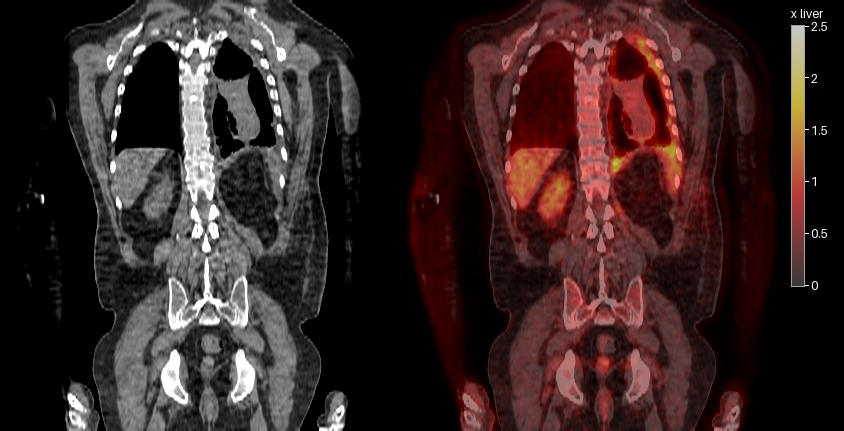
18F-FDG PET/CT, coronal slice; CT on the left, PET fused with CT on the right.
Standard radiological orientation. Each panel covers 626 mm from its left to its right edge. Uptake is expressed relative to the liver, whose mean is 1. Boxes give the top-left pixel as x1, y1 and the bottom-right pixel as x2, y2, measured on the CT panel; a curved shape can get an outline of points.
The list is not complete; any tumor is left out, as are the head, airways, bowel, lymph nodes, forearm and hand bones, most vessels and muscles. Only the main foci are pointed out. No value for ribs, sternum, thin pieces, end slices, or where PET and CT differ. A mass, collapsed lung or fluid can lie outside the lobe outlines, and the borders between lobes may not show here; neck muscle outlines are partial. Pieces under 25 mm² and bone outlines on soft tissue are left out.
The plane lies in the back part of the trunk.
[{"structure": "right kidney", "location": "x1=144 y1=181 x2=173 y2=218", "uptake": "about 1.2 x liver"}, {"structure": "liver", "location": "x1=113 y1=147 x2=165 y2=208", "uptake": "here 1.1 times the whole liver's mean"}, {"structure": "lower lobe of the left lung", "location": "outline 226,37 235,47 250,56 252,68 257,69 259,74 262,75 264,90 272,112 270,127 273,128 274,143 253,143 260,133 261,125 255,106 248,93 250,75 245,74 244,77 237,77 236,80 231,80 230,77 228,80 223,80 222,77 217,77 215,74 216,56 and x1=213 y1=94 x2=241 y2=155", "uptake": "about 0.4 x liver"}, {"structure": "lower lobe of the right lung", "location": "x1=116 y1=62 x2=181 y2=152", "uptake": "about 0.4 x liver"}, {"structure": "upper lobe of the right lung", "location": "x1=128 y1=41 x2=175 y2=80", "uptake": "about 0.5 x liver"}, {"structure": "spleen", "location": "x1=267 y1=159 x2=274 y2=171"}, {"structure": "left paraspinal muscles", "location": "x1=210 y1=231 x2=248 y2=296 and x1=199 y1=12 x2=218 y2=40", "uptake": "about 0.3 x liver"}, {"structure": "right paraspinal muscles", "location": "x1=168 y1=237 x2=203 y2=299 and x1=174 y1=19 x2=192 y2=43", "uptake": "about 0.3 x liver"}, {"structure": "left gluteus maximus", "location": "x1=252 y1=290 x2=296 y2=427", "uptake": "about 0.3 x liver"}, {"structure": "right gluteus maximus", "location": "x1=114 y1=287 x2=164 y2=430", "uptake": "about 0.3 x liver"}, {"structure": "right psoas muscle", "location": "x1=176 y1=187 x2=186 y2=227"}, {"structure": "left pelvic bone", "location": "x1=231 y1=350 x2=254 y2=402", "uptake": "about 0.4 x liver"}, {"structure": "left iliac bone", "location": "x1=231 y1=275 x2=247 y2=327", "uptake": "about 0.6 x liver"}, {"structure": "right pelvic bone", "location": "x1=161 y1=350 x2=187 y2=402", "uptake": "about 0.4 x liver"}, {"structure": "right iliac bone", "location": "x1=169 y1=278 x2=186 y2=327", "uptake": "about 0.6 x liver"}, {"structure": "sacrum", "location": "outline 204,290 208,290 213,300 220,300 221,303 227,303 231,309 235,309 236,324 230,324 225,315 220,314 215,303 206,299 198,309 196,318 192,318 191,321 181,327 181,312 184,312 188,306 194,306 198,300 203,300 and x1=199 y1=312 x2=218 y2=324", "uptake": "about 0.5 x liver"}, {"structure": "left scapula", "location": "outline 249,9 254,9 257,12 258,18 261,19 264,25 267,25 274,37 274,43 284,50 284,58 278,58 271,34 268,30 264,30 260,24 259,27 258,22 254,21 251,15 248,15"}, {"structure": "right scapula", "location": "outline 139,25 138,33 135,36 128,37 128,40 122,44 114,65 112,68 108,68 108,56 115,53 121,46 124,37 130,31 133,31 134,28 138,28"}, {"structure": "vertebrae (parts of 15 levels)", "location": "x1=194 y1=28 x2=197 y2=36 and x1=177 y1=31 x2=180 y2=36 and x1=187 y1=34 x2=215 y2=49 and x1=181 y1=47 x2=191 y2=55 and x1=199 y1=47 x2=207 y2=58 and x1=183 y1=62 x2=204 y2=80 and x1=182 y1=81 x2=203 y2=96 and x1=182 y1=97 x2=203 y2=108 and x1=183 y1=109 x2=205 y2=124 and x1=184 y1=125 x2=209 y2=143 and x1=184 y1=144 x2=212 y2=161 and x1=185 y1=162 x2=213 y2=180 and x1=187 y1=181 x2=213 y2=202 and x1=210 y1=203 x2=218 y2=218 and x1=191 y1=206 x2=197 y2=221 and x1=212 y1=222 x2=218 y2=236 and x1=198 y1=225 x2=201 y2=236 and x1=210 y1=225 x2=212 y2=233 and x1=192 y1=225 x2=197 y2=236 and x1=202 y1=234 x2=209 y2=252 and x1=204 y1=259 x2=208 y2=274 and x1=204 y1=275 x2=209 y2=286", "uptake": "about 0.7 x liver"}, {"structure": "right ribs", "location": "x1=169 y1=41 x2=179 y2=49 and x1=133 y1=44 x2=144 y2=55 and x1=179 y1=59 x2=183 y2=71 and x1=124 y1=66 x2=131 y2=74 and x1=118 y1=84 x2=123 y2=96 and x1=115 y1=106 x2=120 y2=115 and x1=111 y1=131 x2=115 y2=140 and x1=110 y1=162 x2=114 y2=171 and x1=116 y1=197 x2=120 y2=208"}, {"structure": "left ribs", "location": "x1=216 y1=31 x2=224 y2=40 and x1=252 y1=41 x2=262 y2=49 and x1=210 y1=47 x2=214 y2=55 and x1=261 y1=59 x2=268 y2=68 and x1=206 y1=59 x2=209 y2=71 and x1=268 y1=75 x2=274 y2=83 and x1=271 y1=91 x2=277 y2=99 and x1=275 y1=106 x2=280 y2=115 and x1=277 y1=125 x2=282 y2=133 and x1=281 y1=147 x2=286 y2=158 and x1=281 y1=175 x2=284 y2=186"}]
There is a focus of increased uptake in the chest, left of the midline, next to the lower lobe of the left lung (up to 1.5 x liver), at x1=252 y1=53 x2=255 y2=58. Focal uptake in the chest, left of the midline, next to a left rib and the lower lobe of the left lung, at x1=258 y1=66 x2=264 y2=74: up to 1.5 x liver.